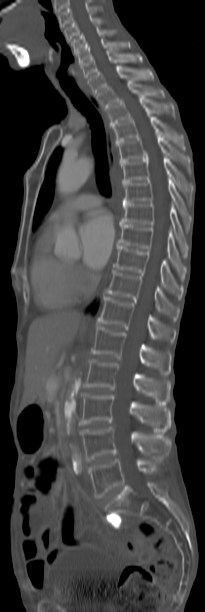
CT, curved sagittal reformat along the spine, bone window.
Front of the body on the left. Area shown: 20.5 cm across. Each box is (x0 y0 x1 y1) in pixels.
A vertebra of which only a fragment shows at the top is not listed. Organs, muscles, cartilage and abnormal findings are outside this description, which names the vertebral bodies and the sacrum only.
Vertebral bodies, top to bottom:
C3: (59 12 71 23)
C4: (64 25 78 36)
C5: (72 38 86 49)
C6: (78 48 90 59)
C7: (82 61 95 72)
T1: (89 76 103 90)
T2: (99 89 116 104)
T3: (107 105 128 121)
T4: (114 123 137 139)
T5: (119 141 144 159)
T6: (123 162 147 179)
T7: (126 183 152 200)
T8: (124 204 153 224)
T9: (121 225 152 248)
T10: (117 249 147 272)
T11: (109 273 141 297)
T12: (101 300 133 326)
L1: (95 329 125 356)
L2: (87 363 117 386)
L3: (82 396 111 422)
L4: (82 429 114 458)
L5: (91 462 123 495)
Sacrum and coccyx: (104 480 191 602)